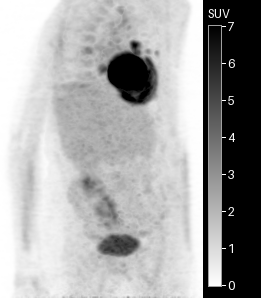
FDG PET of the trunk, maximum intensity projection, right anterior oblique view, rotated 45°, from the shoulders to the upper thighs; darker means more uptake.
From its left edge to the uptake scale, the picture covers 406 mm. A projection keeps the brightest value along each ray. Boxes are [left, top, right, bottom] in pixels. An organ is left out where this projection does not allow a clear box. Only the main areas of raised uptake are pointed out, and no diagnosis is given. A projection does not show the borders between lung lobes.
| Structure | Location | Uptake |
|---|---|---|
| heart | [93, 37, 159, 107] | peak above SUV 7, the top of the scale |
| liver | [53, 89, 156, 167] | projected value about SUV 2.1 |
| urinary bladder | [95, 231, 142, 258] | peak SUV 5.9 in this picture |
There is a focus of increased uptake in the chest, left of the midline (peak above SUV 7, the top of the scale), at [128, 39, 143, 55]. A focus of increased uptake lies in the chest, left of the midline, at [96, 62, 106, 76]; peak SUV 5.1 in this picture. A focus of increased uptake lies in the chest, right of the midline, at [78, 83, 91, 88]; peak SUV 3.3 in this picture. A focus of increased uptake lies in the chest, near the midline, at [117, 13, 129, 30]; peak SUV 3.2 in this picture. A focus of increased uptake lies in the left lung field, in or next to the left upper lobe, at [117, 8, 124, 15]; peak SUV 3.1 in this picture. Focal uptake in the chest, left of the midline, at [106, 40, 114, 47]: peak SUV 3.1 in this picture.
Further areas of uptake project over the abdomen or pelvis at [82, 177, 92, 188] and [107, 202, 113, 208]; brightest of these: peak SUV 4.8 in this picture.